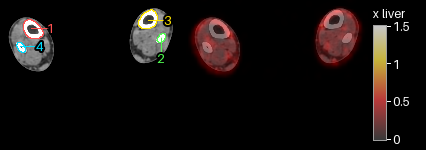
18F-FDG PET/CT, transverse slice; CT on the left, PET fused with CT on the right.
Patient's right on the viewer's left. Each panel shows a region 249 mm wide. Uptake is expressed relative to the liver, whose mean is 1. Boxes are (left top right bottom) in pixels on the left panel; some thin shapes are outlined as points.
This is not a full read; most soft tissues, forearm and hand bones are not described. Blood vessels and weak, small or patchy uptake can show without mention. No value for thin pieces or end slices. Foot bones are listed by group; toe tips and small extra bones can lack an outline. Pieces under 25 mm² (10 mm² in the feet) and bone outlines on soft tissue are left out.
Lower legs.
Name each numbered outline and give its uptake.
1: right tibia, mean uptake 0.2 times the liver's
2: left fibula
3: left tibia, mean uptake 0.1 times the liver's
4: right fibula